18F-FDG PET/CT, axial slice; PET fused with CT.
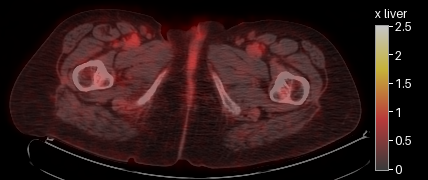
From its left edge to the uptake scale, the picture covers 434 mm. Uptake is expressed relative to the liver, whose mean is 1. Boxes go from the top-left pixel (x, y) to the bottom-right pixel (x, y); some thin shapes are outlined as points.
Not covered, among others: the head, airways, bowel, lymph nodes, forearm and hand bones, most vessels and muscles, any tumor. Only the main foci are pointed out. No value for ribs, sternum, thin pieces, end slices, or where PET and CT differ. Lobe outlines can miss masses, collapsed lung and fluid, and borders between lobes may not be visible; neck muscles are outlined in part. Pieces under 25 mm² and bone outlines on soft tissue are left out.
Pelvis.
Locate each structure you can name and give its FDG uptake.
| Structure | Location | Uptake |
|---|---|---|
| left gluteus maximus | (226, 112) to (308, 149) | mean uptake 0.2 times the liver's |
| right gluteus maximus | (57, 94) to (135, 138) | mean uptake 0.2 times the liver's |
| left iliopsoas | (271, 61) to (282, 73) | - |
| right iliopsoas | (103, 53) to (111, 63) | - |
| left inferior pubic (ischiopubic) ramus and ischium | outline (212, 73) (218, 77) (225, 92) (239, 107) (240, 110) (237, 114) (224, 109) | - |
| right inferior pubic (ischiopubic) ramus and ischium | outline (163, 72) (165, 72) (149, 99) (143, 104) (138, 105) (137, 101) (139, 98) | - |
| left femur | (270, 71) to (309, 104) | mean uptake 0.4 times the liver's |
| right femur | (71, 60) to (112, 91) | mean uptake 0.5 times the liver's |